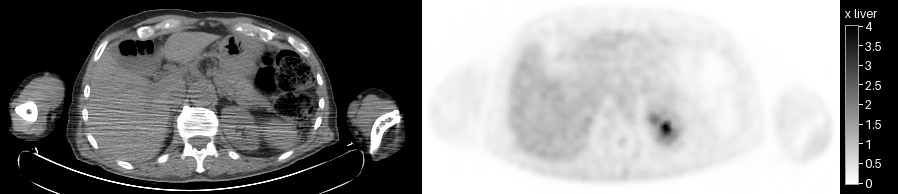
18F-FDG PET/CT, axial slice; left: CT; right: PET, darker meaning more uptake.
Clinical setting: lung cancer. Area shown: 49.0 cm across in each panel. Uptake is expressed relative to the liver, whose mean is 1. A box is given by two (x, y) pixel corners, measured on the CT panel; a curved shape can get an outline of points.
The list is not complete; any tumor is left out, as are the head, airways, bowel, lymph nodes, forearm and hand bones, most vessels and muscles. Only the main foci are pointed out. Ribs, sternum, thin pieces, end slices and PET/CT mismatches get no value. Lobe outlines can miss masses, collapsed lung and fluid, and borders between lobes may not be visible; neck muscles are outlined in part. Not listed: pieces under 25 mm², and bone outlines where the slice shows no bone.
Abdomen.
| Structure | Location | Uptake |
|---|---|---|
| left adrenal gland | (220, 91)-(231, 100) | - |
| right adrenal gland | (170, 109)-(174, 118) | - |
| gallbladder | (116, 54)-(153, 73) | mean uptake 0.5 times the liver's |
| left kidney | (222, 106)-(257, 149) | mean uptake 1.6 times the liver's |
| liver | (89, 51)-(184, 161) and (154, 32)-(219, 62) | here 1.0 times the whole liver's mean |
| pancreas | (217, 71)-(270, 108) | mean uptake 0.7 times the liver's |
| spleen | (257, 119)-(299, 149) | - |
| stomach | (218, 35)-(262, 84) | mean uptake 0.6 times the liver's |
| aorta | (189, 82)-(215, 105) | mean uptake 0.9 times the liver's |
| inferior vena cava | (168, 83)-(185, 105) | mean uptake 0.9 times the liver's |
| portal and splenic vein | (162, 71)-(180, 81) | - |
| left deep back muscles | (205, 154)-(257, 174) | mean uptake 0.4 times the liver's |
| right deep back muscles | (148, 156)-(194, 174) | mean uptake 0.5 times the liver's |
| left humerus | (371, 110)-(398, 148) | mean uptake 0.2 times the liver's |
| right humerus | (16, 101)-(37, 120) | mean uptake 0.2 times the liver's |
| vertebrae (parts of two levels) | (178, 107)-(217, 158) and (207, 142)-(217, 156) and outline (207, 149) (210, 150) (212, 154) (207, 154) (202, 159) (201, 166) (203, 169) (199, 172) (197, 170) (197, 160) (187, 153) (190, 150) (200, 151) | - |
| right ribs | (94, 43)-(105, 60) and (84, 86)-(88, 97) and (83, 109)-(87, 119) and (88, 135)-(96, 147) and (157, 155)-(167, 162) and (118, 162)-(132, 168) | - |
| left ribs | (299, 46)-(308, 55) and (317, 75)-(321, 84) and (319, 99)-(323, 108) and (314, 118)-(320, 128) and (279, 151)-(291, 159) and (229, 152)-(239, 158) | - |
On PET there is increased uptake at (230, 118)-(236, 122) and (238, 121)-(250, 137), in or next to the left kidney (brightest of these: peak over 4 x liver, where the scale ends).